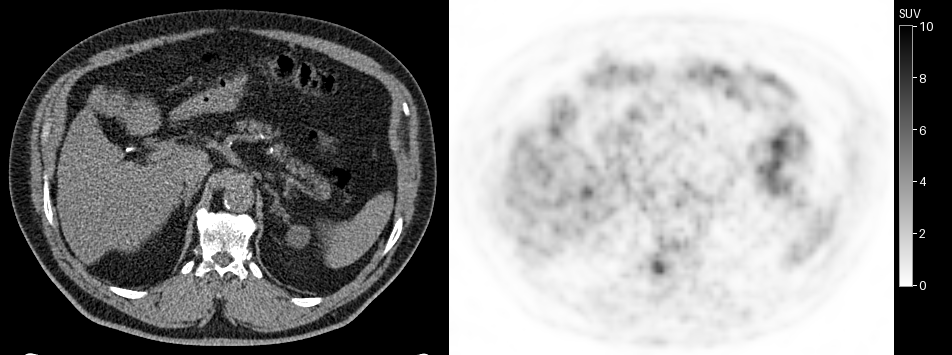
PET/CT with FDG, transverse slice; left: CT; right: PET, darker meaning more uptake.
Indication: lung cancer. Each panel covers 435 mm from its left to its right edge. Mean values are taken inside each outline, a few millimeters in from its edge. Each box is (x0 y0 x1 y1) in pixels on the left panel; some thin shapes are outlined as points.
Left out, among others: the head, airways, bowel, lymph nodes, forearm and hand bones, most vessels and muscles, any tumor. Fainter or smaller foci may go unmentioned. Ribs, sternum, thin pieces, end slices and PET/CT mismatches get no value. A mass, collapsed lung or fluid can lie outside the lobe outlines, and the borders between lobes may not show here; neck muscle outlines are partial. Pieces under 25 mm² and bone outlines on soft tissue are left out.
Abdomen.
[{"structure": "left adrenal", "location": "(268 188 287 221)"}, {"structure": "right adrenal", "location": "(174 185 200 207)"}, {"structure": "liver", "location": "(56 85 207 263)", "uptake": "mean SUV 2.3"}, {"structure": "pancreas", "location": "outline 276,142 283,142 293,158 309,164 318,175 327,179 329,197 316,200 305,192 305,179 297,177 283,161 274,157 and (234 119 278 141)", "uptake": "mean SUV 1.4"}, {"structure": "spleen", "location": "(325 193 393 267)", "uptake": "mean SUV 1.7"}, {"structure": "stomach with its contents", "location": "(176 73 247 118)", "uptake": "mean SUV 1.7; in or next to it: SUV up to 4.3 here"}, {"structure": "aorta", "location": "(224 181 253 210)", "uptake": "mean SUV 2.5"}, {"structure": "IVC", "location": "(182 161 210 186)", "uptake": "mean SUV 1.9"}, {"structure": "portal or splenic vein", "location": "(148 141 183 161) and (282 173 304 192)", "uptake": "mean SUV 1.9"}, {"structure": "left paraspinal muscles", "location": "(227 279 295 324)", "uptake": "mean SUV 0.9"}, {"structure": "right paraspinal muscles", "location": "(140 276 215 321)", "uptake": "mean SUV 0.9"}, {"structure": "vertebra", "location": "(196 210 255 278)", "uptake": "mean SUV 2.2 away from the focus"}, {"structure": "right ribs", "location": "(44 175 50 221) and (182 262 193 273) and (110 287 144 297)"}, {"structure": "left ribs", "location": "(385 218 401 250) and (249 263 261 277) and (293 298 320 304)"}]
A focus of increased uptake lies at the edge of the spine, at (203 260 216 274); SUV up to 6.7 here. Uptake next to a vertebra can come from degenerative change or muscle, though infection, inflammation or a tumor can look alike.
Further areas of uptake in the abdomen or pelvis: (310 129 340 193), (102 126 110 135) and (334 183 338 190); brightest of these: SUV up to 7.2 here.